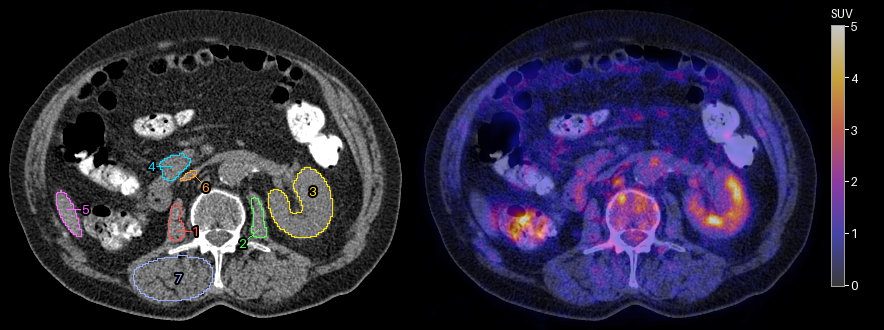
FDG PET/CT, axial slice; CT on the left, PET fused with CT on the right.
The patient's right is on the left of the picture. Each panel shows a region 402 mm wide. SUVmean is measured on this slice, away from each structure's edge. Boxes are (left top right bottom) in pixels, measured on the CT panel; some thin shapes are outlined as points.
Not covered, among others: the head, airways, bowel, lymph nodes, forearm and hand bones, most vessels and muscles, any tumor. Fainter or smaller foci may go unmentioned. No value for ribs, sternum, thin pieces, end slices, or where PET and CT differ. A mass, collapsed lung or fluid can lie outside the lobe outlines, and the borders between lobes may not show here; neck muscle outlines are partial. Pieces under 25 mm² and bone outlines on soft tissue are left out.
The slice passes through the abdomen.
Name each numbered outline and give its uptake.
1: right psoas muscle, mean SUV 1.2
2: left psoas muscle, mean SUV 0.9
3: left kidney
4: pancreas, mean SUV 1.4
5: liver
6: IVC
7: right paraspinal muscles, mean SUV 0.8
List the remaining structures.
Aorta: (217 160 244 183); mean SUV 1.5
Left paraspinal muscles: (225 252 301 297); mean SUV 0.8
Vertebra: outline 213,189 232,193 243,204 244,222 238,230 239,239 263,244 269,249 264,251 237,242 233,251 227,251 221,257 219,280 223,286 214,285 216,258 209,249 202,251 197,245 170,253 171,249 193,242 196,230 191,223 191,207 200,193; mean SUV 2.2
On PET there is increased uptake at (293 216 305 224) and (314 181 325 200), in or next to the left kidney (brightest of these: peak above the display maximum of SUV 5).
There is increased uptake outside the named organs at (102 216 113 225) (peak above the display maximum of SUV 5).